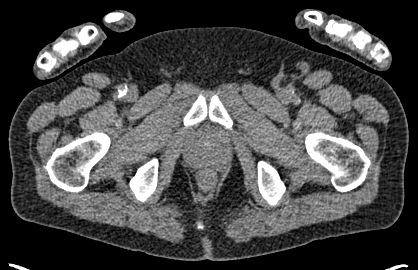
CT, axial slice, soft-tissue window.
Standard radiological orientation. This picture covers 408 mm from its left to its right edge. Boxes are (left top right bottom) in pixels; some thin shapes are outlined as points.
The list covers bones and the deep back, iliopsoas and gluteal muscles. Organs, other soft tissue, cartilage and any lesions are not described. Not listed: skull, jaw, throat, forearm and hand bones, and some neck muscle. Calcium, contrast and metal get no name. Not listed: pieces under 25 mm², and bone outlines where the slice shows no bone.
Pelvis.
Anatomy:
- Left ischium: (257 161 284 204)
- Left pubic bone: (210 94 232 129)
- Right ischium: (130 159 158 201)
- Right pubic body: (184 96 206 127)
- Left femur: (305 132 370 191)
- Right femur: (46 132 110 192)
- Left gluteus maximus: (227 188 372 240)
- Right gluteus maximus: (50 193 181 240)
- Left iliopsoas: (301 104 335 129)
- Right iliopsoas: (84 102 115 126)